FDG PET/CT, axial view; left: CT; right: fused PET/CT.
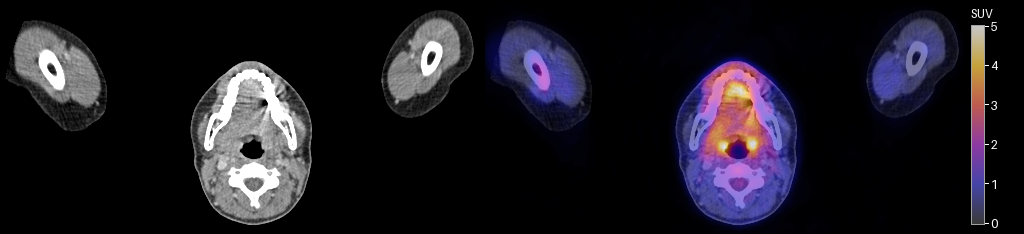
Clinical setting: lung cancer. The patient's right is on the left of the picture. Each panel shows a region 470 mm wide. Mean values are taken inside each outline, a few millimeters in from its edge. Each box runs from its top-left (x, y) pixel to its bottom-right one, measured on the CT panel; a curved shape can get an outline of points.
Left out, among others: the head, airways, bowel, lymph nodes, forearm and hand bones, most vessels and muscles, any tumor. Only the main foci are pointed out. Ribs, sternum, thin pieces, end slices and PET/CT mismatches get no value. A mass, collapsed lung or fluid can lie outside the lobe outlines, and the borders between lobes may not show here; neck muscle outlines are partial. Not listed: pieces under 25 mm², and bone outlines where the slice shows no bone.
Level of the upper cervical spine.
Left humerus (421, 41) to (441, 76): mean SUV 0.5. Right humerus, (39, 50) to (64, 89), mean SUV 1.6. Cervical vertebra, (229, 163) to (279, 207), mean SUV 1.6.
Increased uptake at the level of the upper neck, over 4 cm in front of the spine, near the midline covers (221, 64) to (279, 157) (peak above the display maximum of SUV 5). Focal uptake at the level of the upper neck, over 4 cm in front of the spine, near the midline, at (257, 68) to (270, 79): SUV up to 3.0 here.